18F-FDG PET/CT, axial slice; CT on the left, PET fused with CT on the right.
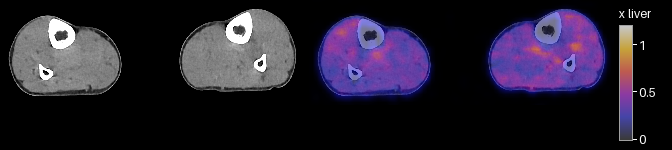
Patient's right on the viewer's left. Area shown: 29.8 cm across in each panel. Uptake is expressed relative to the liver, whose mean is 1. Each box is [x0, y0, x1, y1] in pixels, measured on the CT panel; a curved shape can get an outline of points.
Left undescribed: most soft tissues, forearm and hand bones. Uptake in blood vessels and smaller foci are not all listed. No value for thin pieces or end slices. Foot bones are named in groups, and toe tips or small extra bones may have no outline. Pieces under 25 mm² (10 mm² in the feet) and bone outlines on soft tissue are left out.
The slice passes through the lower legs.
Left fibula: [254, 54, 267, 70]. Right fibula at [39, 63, 52, 79]. Left tibia, [225, 11, 253, 44], mean uptake 0.1 times the liver's. Right tibia [48, 17, 75, 48]: mean uptake 0.1 times the liver's.